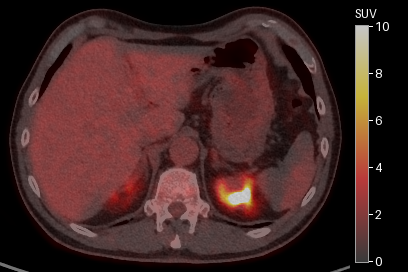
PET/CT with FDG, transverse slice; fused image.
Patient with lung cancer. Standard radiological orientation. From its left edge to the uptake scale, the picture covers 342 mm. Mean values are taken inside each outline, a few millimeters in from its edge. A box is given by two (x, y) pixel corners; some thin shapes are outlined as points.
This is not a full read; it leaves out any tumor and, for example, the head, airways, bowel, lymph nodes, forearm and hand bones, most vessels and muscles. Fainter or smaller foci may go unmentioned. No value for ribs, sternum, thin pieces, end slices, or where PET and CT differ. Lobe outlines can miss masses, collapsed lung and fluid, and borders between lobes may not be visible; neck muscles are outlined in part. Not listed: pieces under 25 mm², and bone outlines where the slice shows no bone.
Lower chest and upper abdomen.
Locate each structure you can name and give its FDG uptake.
The left adrenal is at (213, 152)-(229, 168). Right adrenal: (134, 151)-(147, 179). Left kidney, (216, 177)-(250, 208), above the display maximum of SUV 10. The liver is at (28, 37)-(212, 221), mean SUV 1.9. Lower lobe of the left lung: outline (285, 46) (293, 49) (302, 64) (306, 66) (312, 82) (313, 97) (303, 87) (299, 74) (283, 48). Lower lobe of the right lung: (40, 46)-(68, 93). Spleen (257, 132)-(313, 211): mean SUV 1.1. Stomach with its contents, (190, 37)-(273, 162), mean SUV 1.1. Aorta (170, 137)-(198, 165): mean SUV 1.6. IVC at (142, 129)-(162, 144). Portal or splenic vein: (139, 95)-(149, 105). The left paraspinal muscles are at (182, 224)-(247, 251), mean SUV 0.5. Right paraspinal muscles, (107, 223)-(170, 248), mean SUV 0.6. Vertebrae (parts of two levels), (152, 169)-(201, 232) and (171, 237)-(179, 247), mean SUV 1.8. Right ribs: (29, 89)-(37, 105) and (22, 129)-(28, 145) and (28, 176)-(39, 196) and (145, 201)-(153, 214) and (71, 224)-(94, 236). Left ribs at (307, 63)-(315, 72) and (317, 98)-(324, 114) and (321, 138)-(327, 156) and (302, 188)-(314, 205) and (201, 203)-(208, 215) and (247, 228)-(269, 237).
On PET there is increased uptake at (218, 178)-(253, 210), in or next to the left kidney (peak above the display maximum of SUV 10).